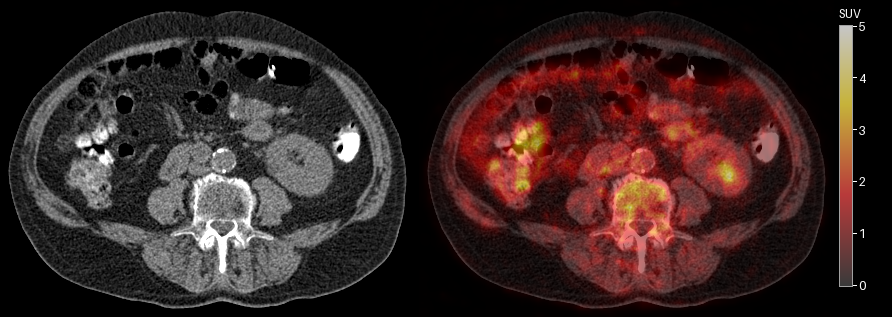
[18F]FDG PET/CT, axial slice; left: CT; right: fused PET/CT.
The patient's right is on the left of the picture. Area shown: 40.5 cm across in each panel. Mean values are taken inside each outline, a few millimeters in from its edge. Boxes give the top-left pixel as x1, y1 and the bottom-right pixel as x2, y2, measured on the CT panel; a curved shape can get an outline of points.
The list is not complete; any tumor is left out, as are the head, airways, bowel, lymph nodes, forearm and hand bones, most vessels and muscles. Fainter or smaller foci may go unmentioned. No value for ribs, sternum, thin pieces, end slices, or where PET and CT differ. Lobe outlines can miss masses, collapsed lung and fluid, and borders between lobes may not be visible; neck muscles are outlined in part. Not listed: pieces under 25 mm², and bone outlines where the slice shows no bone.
Abdominal level.
| Structure | Location | Uptake |
|---|---|---|
| left kidney | x1=267 y1=134 x2=332 y2=195 | - |
| aorta | x1=211 y1=148 x2=235 y2=172 | SUVmean about 1.8 |
| inferior vena cava | x1=188 y1=162 x2=207 y2=175 | - |
| left deep back muscles | x1=230 y1=242 x2=296 y2=289 | SUVmean about 0.8 |
| right deep back muscles | x1=143 y1=240 x2=215 y2=289 | SUVmean about 0.9 |
| left psoas | x1=256 y1=179 x2=287 y2=224 | SUVmean about 0.9 |
| right psoas | x1=151 y1=180 x2=184 y2=221 | SUVmean about 1.1 |
| vertebrae (parts of two levels) | outline 210,174 246,183 253,197 250,225 254,230 272,236 272,239 253,236 247,240 247,246 243,246 235,235 228,236 224,272 219,270 219,243 215,235 207,236 202,246 192,233 171,235 193,221 194,185 and x1=205 y1=237 x2=213 y2=246 | SUVmean about 2.4 |